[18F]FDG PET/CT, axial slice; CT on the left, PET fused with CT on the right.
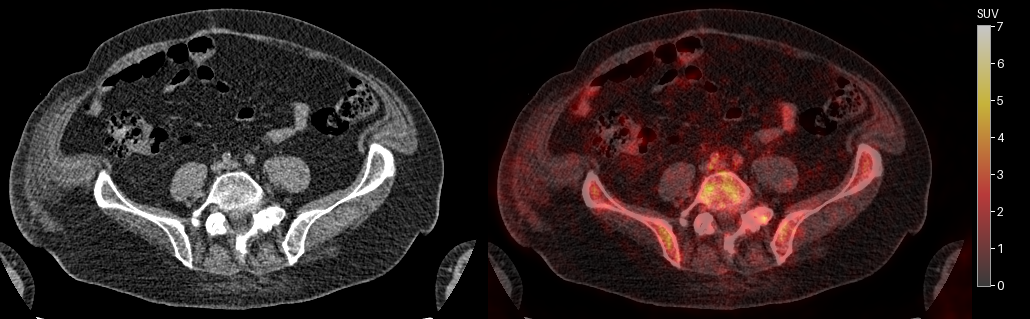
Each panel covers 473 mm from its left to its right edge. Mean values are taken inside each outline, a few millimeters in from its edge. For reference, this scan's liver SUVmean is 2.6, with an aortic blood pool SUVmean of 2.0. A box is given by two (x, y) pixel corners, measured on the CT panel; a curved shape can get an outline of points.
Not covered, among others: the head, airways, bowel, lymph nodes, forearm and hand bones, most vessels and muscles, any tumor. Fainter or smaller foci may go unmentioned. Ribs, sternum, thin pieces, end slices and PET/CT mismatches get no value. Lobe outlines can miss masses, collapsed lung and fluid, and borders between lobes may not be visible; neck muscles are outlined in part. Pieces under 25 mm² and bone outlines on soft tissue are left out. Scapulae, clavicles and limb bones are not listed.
Pelvic level.
| Structure | Location | Uptake |
|---|---|---|
| left iliac artery | (245, 153)-(256, 164) | - |
| right iliac artery | (222, 153)-(230, 161) | - |
| left iliac vein | (225, 161)-(241, 169) | - |
| right iliac vein | (211, 161)-(222, 172) | - |
| left paraspinal muscles | (251, 238)-(281, 272) | mean SUV 0.9 |
| right paraspinal muscles | (196, 236)-(236, 274) | mean SUV 0.9 |
| left gluteus maximus | (320, 247)-(338, 255) | - |
| left gluteus medius | outline (385, 181) (389, 182) (386, 198) (369, 217) (323, 245) (308, 243) (311, 229) (319, 219) (366, 195) | mean SUV 0.8 |
| right gluteus medius | outline (108, 212) (129, 213) (155, 225) (166, 233) (169, 249) (160, 248) (138, 232) (111, 220) (106, 214) | mean SUV 0.6 |
| left psoas muscle | (265, 158)-(307, 191) | mean SUV 0.8 |
| left iliacus muscle | outline (364, 161) (363, 175) (352, 189) (323, 206) (303, 208) (307, 202) (349, 184) | - |
| right psoas muscle | (171, 162)-(206, 200) | mean SUV 0.9 |
| right iliacus muscle | (145, 205)-(167, 214) | - |
| left pelvic bone | outline (372, 143) (380, 143) (391, 152) (394, 173) (374, 190) (340, 203) (315, 219) (306, 230) (303, 253) (291, 265) (283, 243) (292, 224) (306, 212) (326, 209) (337, 203) (360, 185) (366, 174) | mean SUV 2.2 |
| right pelvic bone | outline (102, 171) (107, 172) (114, 188) (129, 204) (155, 217) (176, 220) (182, 226) (190, 247) (191, 268) (175, 256) (174, 246) (161, 226) (121, 208) (97, 205) (94, 186) | mean SUV 2.6 |
| sacrum | outline (267, 207) (279, 207) (285, 216) (276, 225) (260, 228) (257, 234) (249, 237) (245, 241) (245, 253) (241, 253) (238, 248) (240, 238) (251, 231) (255, 215) and (191, 218)-(199, 226) | mean SUV 2.8 |
| vertebra | (194, 172)-(262, 214) and (211, 221)-(225, 234) | mean SUV 3.3 |